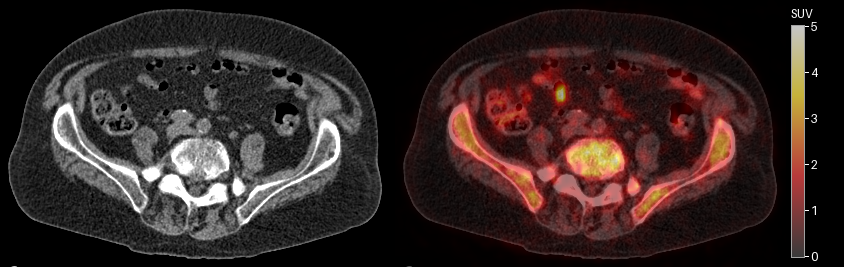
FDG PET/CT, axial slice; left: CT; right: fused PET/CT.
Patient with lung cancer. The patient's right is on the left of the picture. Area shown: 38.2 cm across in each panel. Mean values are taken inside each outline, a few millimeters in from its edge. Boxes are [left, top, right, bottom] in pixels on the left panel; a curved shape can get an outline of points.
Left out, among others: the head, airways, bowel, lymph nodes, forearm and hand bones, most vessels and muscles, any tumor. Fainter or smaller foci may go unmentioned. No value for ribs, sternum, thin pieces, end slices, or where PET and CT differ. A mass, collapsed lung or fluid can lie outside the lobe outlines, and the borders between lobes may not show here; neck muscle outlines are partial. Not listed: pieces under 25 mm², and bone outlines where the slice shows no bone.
The slice passes through the pelvis.
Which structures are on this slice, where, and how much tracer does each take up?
Anatomy and uptake:
Left common iliac artery: [197, 118, 210, 133]
Right common iliac artery: [171, 109, 193, 123]
Left common iliac vein: [183, 126, 196, 134]
Right common iliac vein: [166, 123, 182, 137]
Left deep back muscles: [195, 208, 234, 239]; SUVmean about 0.6
Right deep back muscles: [146, 194, 184, 233]; SUVmean about 0.6
Left gluteus medius: outline 329,166 336,166 336,174 327,187 304,199 261,213 260,209 275,195; SUVmean about 0.7
Right gluteus medius: outline 52,143 110,178 123,192 125,200 115,199 87,180 63,170 52,157; SUVmean about 0.6
Left psoas: [240, 134, 264, 171]; SUVmean about 0.7
Left iliacus: outline 312,131 316,132 313,151 301,170 288,176 261,180 272,172 293,166 305,151
Right psoas: [134, 128, 156, 157]; SUVmean about 0.9
Left ilium: outline 322,117 331,120 338,131 340,150 335,161 303,181 282,188 265,201 248,222 239,224 236,209 247,201 256,186 291,179 307,167 315,152; SUVmean about 2.5
Right ilium: outline 64,102 71,103 77,133 92,153 134,171 146,196 142,212 136,212 129,197 111,178 57,141 53,133 53,117; SUVmean about 2.4
Sacrum: [143, 166, 162, 181] and [232, 180, 244, 195]
Vertebra: [170, 139, 229, 179] and outline 172,182 180,183 193,199 200,199 217,191 223,201 193,205 189,212 189,206 180,196 166,192 166,186; SUVmean about 3.1
There is also increased uptake at [163, 89, 168, 98] (peak over SUV 5, where the scale ends), outside the named organs.